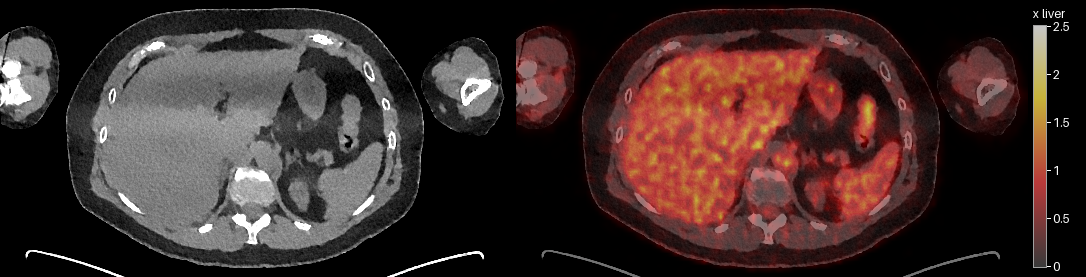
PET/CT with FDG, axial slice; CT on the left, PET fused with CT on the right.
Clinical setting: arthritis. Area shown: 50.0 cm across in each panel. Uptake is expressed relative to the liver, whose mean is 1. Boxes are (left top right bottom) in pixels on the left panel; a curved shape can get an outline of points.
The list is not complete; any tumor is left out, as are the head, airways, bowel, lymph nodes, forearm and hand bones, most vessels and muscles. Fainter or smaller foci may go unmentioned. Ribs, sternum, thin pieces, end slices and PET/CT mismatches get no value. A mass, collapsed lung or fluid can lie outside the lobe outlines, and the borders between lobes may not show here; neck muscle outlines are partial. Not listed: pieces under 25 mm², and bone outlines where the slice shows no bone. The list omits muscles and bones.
Abdomen.
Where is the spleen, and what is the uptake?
At (319 142 383 218); mean uptake 0.9 times the liver's.
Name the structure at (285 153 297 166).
Left adrenal gland.
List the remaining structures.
Right adrenal gland: (219 161 229 187)
Stomach: (292 70 326 120); mean uptake 0.8 times the liver's
Portal and splenic vein: (305 154 315 161)
Aorta: (255 145 278 169); mean uptake 1.0 times the liver's
Left kidney: (288 179 311 209)
Pancreas: (315 150 332 166)
Liver: (107 47 301 221); mean uptake on this slice 1.0 times the whole liver's mean
Inferior vena cava: (224 141 246 158); mean uptake 1.1 times the liver's